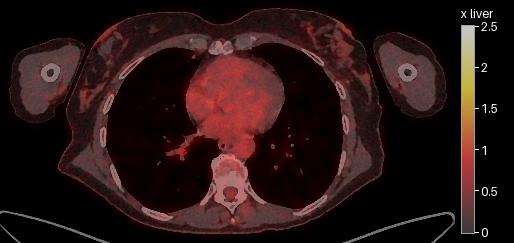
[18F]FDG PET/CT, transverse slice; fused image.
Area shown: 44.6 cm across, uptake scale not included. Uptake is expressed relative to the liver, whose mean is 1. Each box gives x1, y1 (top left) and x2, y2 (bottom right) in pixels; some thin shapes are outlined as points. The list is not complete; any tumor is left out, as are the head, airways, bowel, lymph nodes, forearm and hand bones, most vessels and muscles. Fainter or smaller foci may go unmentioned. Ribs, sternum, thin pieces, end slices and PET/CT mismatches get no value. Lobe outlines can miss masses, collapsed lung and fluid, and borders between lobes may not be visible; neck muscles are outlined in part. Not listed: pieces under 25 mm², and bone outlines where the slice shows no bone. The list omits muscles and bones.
Thoracic level.
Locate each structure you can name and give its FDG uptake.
Outlined structures:
Left lower lobe: x1=246 y1=88 x2=342 y2=206; mean uptake 0.1 times the liver's
Right lower lobe: x1=106 y1=120 x2=219 y2=211; mean uptake 0.1 times the liver's
Right middle lobe: x1=108 y1=48 x2=198 y2=127; mean uptake 0.1 times the liver's
Left upper lobe: x1=254 y1=43 x2=334 y2=111; mean uptake 0.1 times the liver's
Myocardium: outline 259,67 275,70 286,86 283,111 266,128 259,128 258,123 273,111 279,98 278,84 270,75 258,75 241,91 228,92 242,76; mean uptake 0.5 times the liver's
Left atrium: x1=204 y1=107 x2=257 y2=137; mean uptake 0.8 times the liver's
Right atrium: x1=182 y1=81 x2=217 y2=118; mean uptake 0.7 times the liver's
Left ventricle: x1=225 y1=75 x2=278 y2=122; mean uptake 0.6 times the liver's
Right ventricle: x1=202 y1=56 x2=260 y2=95; mean uptake 0.7 times the liver's
Aorta: x1=232 y1=135 x2=254 y2=157; mean uptake 0.8 times the liver's